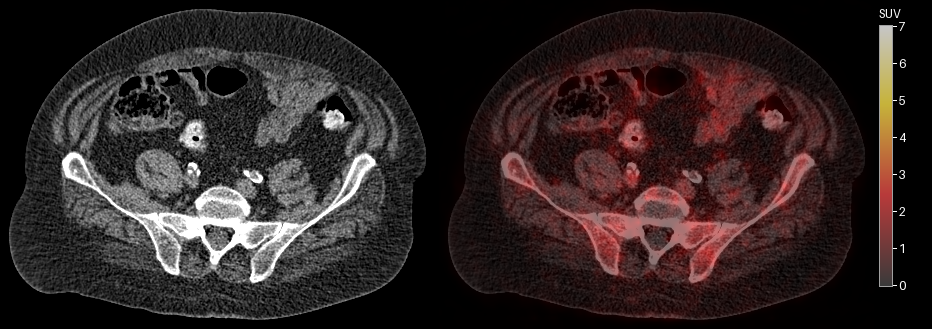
[18F]FDG PET/CT, axial slice; CT on the left, PET fused with CT on the right.
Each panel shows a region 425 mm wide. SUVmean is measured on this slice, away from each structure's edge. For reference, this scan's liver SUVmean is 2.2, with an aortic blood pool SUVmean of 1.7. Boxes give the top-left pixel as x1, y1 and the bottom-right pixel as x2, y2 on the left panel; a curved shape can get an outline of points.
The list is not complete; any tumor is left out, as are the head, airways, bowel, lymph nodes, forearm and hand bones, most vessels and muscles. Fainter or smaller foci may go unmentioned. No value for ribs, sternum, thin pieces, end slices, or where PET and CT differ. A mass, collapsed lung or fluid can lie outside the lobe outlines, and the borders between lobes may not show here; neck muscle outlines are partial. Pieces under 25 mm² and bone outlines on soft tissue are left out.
The slice passes through the pelvis.
Left iliac artery: x1=245 y1=170 x2=262 y2=182. Right iliac artery at x1=188 y1=163 x2=197 y2=172. Left iliac vein, x1=237 y1=180 x2=257 y2=199, SUVmean 1.3, below the liver. Right iliac vein: x1=185 y1=173 x2=197 y2=188. Left deep back muscles x1=221 y1=252 x2=247 y2=280: SUVmean 0.8. Right deep back muscles, x1=181 y1=244 x2=208 y2=276, SUVmean 0.5. Left gluteus maximus, x1=280 y1=244 x2=353 y2=279, SUVmean 0.4. The right gluteus maximus is at x1=97 y1=241 x2=151 y2=269, SUVmean 0.4. The left gluteus medius is at outline 371,178 376,178 381,184 377,220 371,228 325,243 304,256 286,256 289,247 306,232 327,223 356,203, SUVmean 0.6. Right gluteus medius, outline 66,181 82,187 104,207 145,230 151,241 150,248 135,248 97,226 86,225 69,216 61,199 61,184, SUVmean 0.6. The left iliopsoas is at x1=269 y1=160 x2=350 y2=220, SUVmean 0.7. Right iliopsoas, x1=97 y1=150 x2=180 y2=209, SUVmean 0.8. Left ilium outline 363,152 368,153 374,163 356,191 295,236 280,252 267,277 251,282 251,260 258,249 280,231 283,223 304,223 327,207 342,191 352,161: SUVmean 1.6. The right ilium is at outline 69,152 82,155 93,179 118,203 140,213 156,212 160,225 180,246 179,273 172,274 163,268 157,259 154,241 142,223 112,205 99,192 64,174 61,163, SUVmean 1.5. Sacrum, outline 160,212 183,215 204,212 218,217 240,215 246,221 258,223 279,221 280,228 253,248 235,243 214,265 209,260 208,247 199,236 188,239 175,233 170,226 161,225 158,220, SUVmean 1.5. The vertebra is at x1=195 y1=187 x2=250 y2=212, SUVmean 1.5.